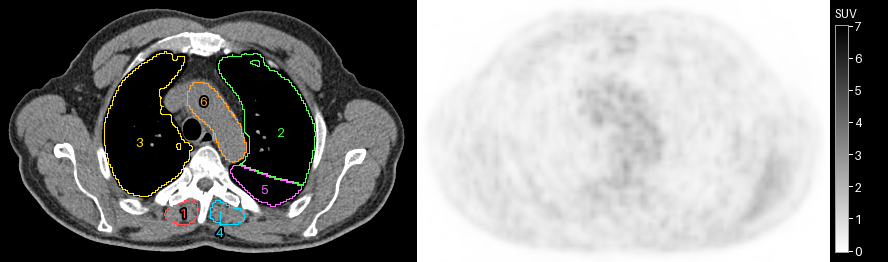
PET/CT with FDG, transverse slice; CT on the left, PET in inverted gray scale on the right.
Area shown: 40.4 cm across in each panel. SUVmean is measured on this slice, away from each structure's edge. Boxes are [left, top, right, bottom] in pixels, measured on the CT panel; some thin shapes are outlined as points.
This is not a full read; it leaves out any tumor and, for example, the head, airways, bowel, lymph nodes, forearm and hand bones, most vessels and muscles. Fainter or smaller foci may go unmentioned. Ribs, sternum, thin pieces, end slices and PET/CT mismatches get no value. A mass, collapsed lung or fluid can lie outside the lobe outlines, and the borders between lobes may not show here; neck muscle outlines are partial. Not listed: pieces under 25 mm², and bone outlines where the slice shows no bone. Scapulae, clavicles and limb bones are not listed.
Chest.
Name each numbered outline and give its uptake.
1: right deep back muscles, SUVmean about 1.0
2: left upper lobe, SUVmean about 0.6
3: right upper lobe, SUVmean about 0.5
4: left deep back muscles, SUVmean about 0.7
5: left lower lobe, SUVmean about 0.5
6: aorta, SUVmean about 1.6
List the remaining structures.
Sternum: [184, 32, 225, 55]
Vertebrae (parts of two levels): [190, 146, 223, 176] and outline 195,176 201,176 195,182 201,193 192,192 191,195 181,201 170,204 170,197 178,193 182,186 186,188 and [209, 182, 238, 206] and [192, 193, 211, 221]; SUVmean about 1.4
Right ribs: [122, 53, 143, 76] and [98, 150, 109, 178] and outline 185,169 189,172 187,181 175,190 167,200 164,191 164,202 156,199 159,193 176,181 and [121, 199, 146, 213]
Left ribs: [313, 113, 325, 169] and outline 225,171 229,180 257,205 260,212 244,207 240,197 222,183 220,177 and [287, 197, 309, 216]